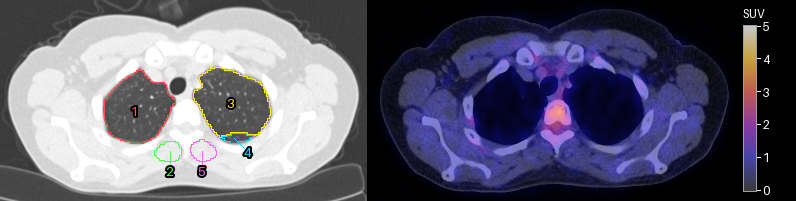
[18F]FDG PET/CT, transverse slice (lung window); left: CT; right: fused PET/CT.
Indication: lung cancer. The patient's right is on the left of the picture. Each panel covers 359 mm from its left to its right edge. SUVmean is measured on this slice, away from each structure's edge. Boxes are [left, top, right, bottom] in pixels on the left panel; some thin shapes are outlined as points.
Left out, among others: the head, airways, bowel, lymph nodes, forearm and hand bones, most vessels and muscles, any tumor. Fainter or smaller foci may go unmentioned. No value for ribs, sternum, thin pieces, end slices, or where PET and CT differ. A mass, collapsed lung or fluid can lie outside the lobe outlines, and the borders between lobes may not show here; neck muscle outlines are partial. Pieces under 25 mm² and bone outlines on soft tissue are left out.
The slice passes through the chest.
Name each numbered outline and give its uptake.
1: right upper lobe, SUVmean about 0.4
2: right deep back muscles, SUVmean about 0.7
3: left upper lobe, SUVmean about 0.4
4: left lower lobe
5: left deep back muscles, SUVmean about 0.8
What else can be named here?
Left clavicle: [194, 44, 212, 61]; SUVmean about 0.8
Right clavicle: [145, 47, 162, 65]; SUVmean about 0.9
Left scapula: outline 309,111 313,111 315,116 302,123 286,154 288,161 295,166 293,171 286,172 275,158 262,160 251,173 246,171 255,158 278,153 294,136 301,114
Right scapula: outline 55,116 67,121 73,142 89,160 111,164 118,174 116,176 107,167 88,164 83,169 81,179 73,178 71,173 80,162 66,131 52,123
Sternum: [157, 41, 198, 55]
Vertebra: [174, 99, 199, 124] and [170, 132, 203, 152]; SUVmean about 2.6
Right ribs: [116, 61, 136, 81] and [93, 96, 101, 118] and [94, 128, 109, 144] and [125, 140, 158, 154]
Left ribs: [219, 58, 243, 72] and [262, 76, 276, 98] and [270, 112, 281, 135] and [220, 145, 250, 152]